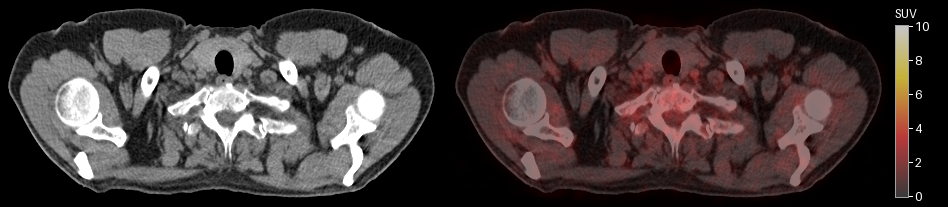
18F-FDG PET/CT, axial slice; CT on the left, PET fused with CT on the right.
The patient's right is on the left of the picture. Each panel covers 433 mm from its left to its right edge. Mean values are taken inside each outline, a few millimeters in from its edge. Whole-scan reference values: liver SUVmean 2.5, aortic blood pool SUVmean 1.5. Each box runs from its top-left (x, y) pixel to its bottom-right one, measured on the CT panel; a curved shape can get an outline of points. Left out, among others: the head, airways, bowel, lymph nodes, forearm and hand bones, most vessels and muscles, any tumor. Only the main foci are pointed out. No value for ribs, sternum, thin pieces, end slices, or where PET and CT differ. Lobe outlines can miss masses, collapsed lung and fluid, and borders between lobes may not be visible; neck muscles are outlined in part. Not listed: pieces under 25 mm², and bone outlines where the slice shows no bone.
Level of the thoracic inlet.
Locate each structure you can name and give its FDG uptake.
The left thyroid lobe is at (223, 43) to (253, 76), SUVmean 1.0, below the liver. Right thyroid lobe, (195, 44) to (222, 71), SUVmean 1.2, below the liver. Left deep back muscles, (234, 133) to (262, 164), SUVmean 0.9. The right deep back muscles are at (189, 130) to (219, 161), SUVmean 1.1. Left clavicle: (279, 60) to (297, 84). Right clavicle (141, 65) to (159, 97): SUVmean 0.6. The left humerus is at (354, 89) to (384, 122), SUVmean 0.8. The right humerus is at (56, 78) to (99, 128), SUVmean 0.5. The left scapula is at outline (352, 104) (376, 125) (359, 137) (357, 144) (362, 161) (352, 182) (346, 185) (343, 178) (352, 163) (351, 154) (344, 145) (335, 149) (331, 139) (346, 126) (346, 111), SUVmean 1.0. Right scapula, (75, 112) to (126, 146) and (74, 152) to (93, 179), SUVmean 1.0. Vertebrae (parts of two levels) (199, 90) to (245, 157) and (242, 115) to (265, 138) and (186, 124) to (199, 134): SUVmean 2.3. Right rib at outline (202, 90) (206, 92) (204, 99) (192, 105) (183, 114) (174, 115) (168, 109). The left ribs are at (251, 95) to (288, 110) and (261, 118) to (295, 132).